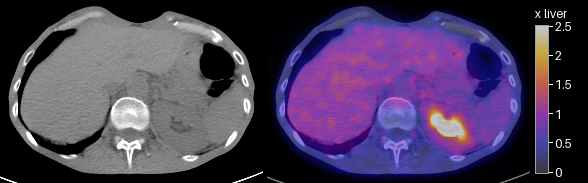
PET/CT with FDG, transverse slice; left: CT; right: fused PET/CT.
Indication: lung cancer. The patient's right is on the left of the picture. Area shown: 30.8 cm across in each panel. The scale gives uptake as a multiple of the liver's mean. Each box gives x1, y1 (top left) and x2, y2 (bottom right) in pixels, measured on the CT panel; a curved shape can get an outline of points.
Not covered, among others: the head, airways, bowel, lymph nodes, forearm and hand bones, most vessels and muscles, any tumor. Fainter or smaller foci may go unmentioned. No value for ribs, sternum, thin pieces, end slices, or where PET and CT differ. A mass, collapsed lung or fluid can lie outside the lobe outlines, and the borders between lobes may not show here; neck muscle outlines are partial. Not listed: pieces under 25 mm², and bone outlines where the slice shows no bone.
Lower chest and upper abdomen.
The left adrenal gland is at x1=154 y1=91 x2=161 y2=97. Left kidney x1=157 y1=102 x2=190 y2=141: mean uptake 1.4 times the liver's. Liver, x1=20 y1=25 x2=193 y2=141, mean uptake on this slice 1.0 times the whole liver's mean. Right lower lobe at outline 60,32 68,33 63,34 51,50 32,67 21,88 20,96 20,85 29,62 48,37 and outline 99,131 99,135 95,139 86,141 77,147 69,148 71,151 81,148 77,152 56,151 39,141 65,148 91,138. The pancreas is at x1=172 y1=87 x2=179 y2=91. The spleen is at x1=199 y1=91 x2=240 y2=141, mean uptake 0.8 times the liver's. Stomach x1=172 y1=46 x2=203 y2=97: mean uptake 0.8 times the liver's. The aorta is at x1=126 y1=76 x2=148 y2=96, mean uptake 0.8 times the liver's. Inferior vena cava: x1=108 y1=83 x2=116 y2=91. Left deep back muscles x1=134 y1=147 x2=179 y2=172: mean uptake 0.4 times the liver's. The right deep back muscles are at x1=79 y1=148 x2=125 y2=171, mean uptake 0.4 times the liver's. Vertebrae (parts of two levels): x1=111 y1=97 x2=147 y2=119 and x1=125 y1=124 x2=139 y2=129 and outline 122,141 127,143 137,141 140,146 139,148 134,148 132,150 130,165 126,150 117,147. Right ribs: x1=24 y1=51 x2=33 y2=65 and x1=14 y1=80 x2=20 y2=90 and x1=13 y1=103 x2=17 y2=116 and x1=27 y1=133 x2=36 y2=144 and x1=61 y1=155 x2=75 y2=158. Left ribs: x1=234 y1=53 x2=243 y2=64 and x1=242 y1=76 x2=247 y2=86 and x1=244 y1=100 x2=249 y2=112 and x1=226 y1=132 x2=236 y2=145 and x1=183 y1=156 x2=196 y2=160.
Increased uptake in or close to the left kidney lies at x1=163 y1=112 x2=197 y2=138; peak above 2.5 times the liver's mean, the top of the scale.